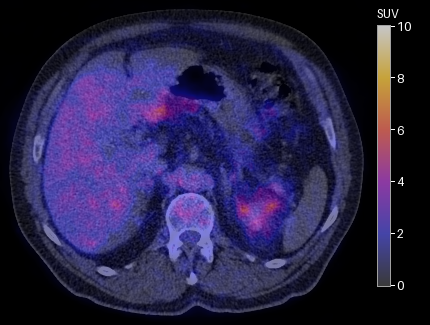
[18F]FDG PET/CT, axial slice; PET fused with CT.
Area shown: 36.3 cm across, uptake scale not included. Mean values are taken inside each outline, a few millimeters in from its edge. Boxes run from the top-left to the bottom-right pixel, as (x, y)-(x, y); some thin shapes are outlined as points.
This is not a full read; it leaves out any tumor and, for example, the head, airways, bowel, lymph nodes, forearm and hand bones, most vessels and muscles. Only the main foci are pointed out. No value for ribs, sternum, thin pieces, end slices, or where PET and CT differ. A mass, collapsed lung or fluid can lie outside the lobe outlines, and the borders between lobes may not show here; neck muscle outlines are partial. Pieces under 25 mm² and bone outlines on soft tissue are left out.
Abdominal level.
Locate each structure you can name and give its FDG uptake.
The left adrenal gland is at (220, 166)-(236, 197). Right adrenal gland: (143, 175)-(153, 205). Left kidney at (245, 202)-(265, 229). Liver (43, 47)-(200, 252): SUVmean 2.4 outside the focus. Spleen: (283, 167)-(327, 251). Stomach (169, 64)-(259, 151): SUVmean 1.1; in or next to it: peak SUV 4.2 in this picture. Aorta, (178, 166)-(204, 189), SUVmean 2.4. Inferior vena cava (138, 156)-(167, 175): SUVmean 2.0. Portal and splenic vein at (128, 130)-(142, 145) and (271, 182)-(284, 192) and (106, 144)-(119, 149) and (257, 175)-(267, 181). Left deep back muscles, (200, 252)-(268, 294), SUVmean 0.8. Right deep back muscles, (112, 256)-(185, 298), SUVmean 0.8. Vertebrae (parts of two levels) (166, 193)-(213, 262) and (189, 273)-(194, 283): SUVmean 2.6. Right ribs at (34, 136)-(42, 160) and (43, 224)-(59, 245) and (97, 267)-(114, 274). Left ribs: (325, 119)-(334, 146) and (322, 206)-(337, 231) and (238, 250)-(257, 260) and (266, 259)-(285, 266).
Increased uptake in or close to the left kidney lies at (239, 204)-(249, 214) and (253, 201)-(278, 224); brightest of these: peak SUV 5.4 in this picture.
A focus of increased uptake lies at the edge of the liver, at (146, 108)-(169, 119); peak SUV 5.5 in this picture.